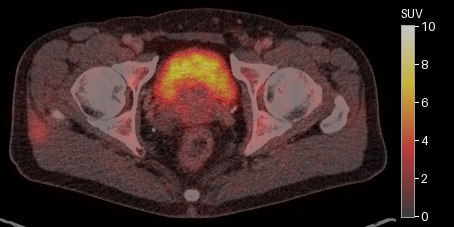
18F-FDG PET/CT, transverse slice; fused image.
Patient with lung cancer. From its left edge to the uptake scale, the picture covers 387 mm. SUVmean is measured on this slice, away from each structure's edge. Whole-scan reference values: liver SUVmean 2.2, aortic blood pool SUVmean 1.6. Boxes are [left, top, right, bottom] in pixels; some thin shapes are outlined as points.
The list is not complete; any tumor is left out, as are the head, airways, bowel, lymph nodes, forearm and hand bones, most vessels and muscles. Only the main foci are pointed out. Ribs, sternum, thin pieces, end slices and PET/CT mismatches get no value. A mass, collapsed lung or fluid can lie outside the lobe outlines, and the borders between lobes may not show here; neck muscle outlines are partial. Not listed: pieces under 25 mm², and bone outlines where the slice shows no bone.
Pelvic level.
Urinary bladder [155, 48, 235, 101]: peak SUV 7.9 in this picture. The left femoral artery is at [262, 38, 272, 46]. Right external iliac or femoral artery at [122, 33, 131, 43]. Left femoral vein: [253, 41, 263, 52]. Right external iliac or femoral vein: [132, 38, 143, 51]. The left gluteus maximus is at [213, 127, 363, 200], SUVmean 0.7. Right gluteus maximus [32, 124, 169, 200]: SUVmean 0.8. Right gluteus medius, [28, 70, 54, 120], SUVmean 0.8. Right gluteus minimus at [50, 95, 61, 111]. Left iliopsoas, [269, 40, 311, 65], SUVmean 0.8. Right iliopsoas, [84, 33, 123, 59], SUVmean 0.8. The left hip bone around the acetabulum is at outline 230,55 242,63 275,67 272,76 258,86 258,106 291,124 249,154 245,154 245,149 253,132 252,98 247,86 233,74, SUVmean 1.5. Right hip bone around the acetabulum, outline 155,57 154,72 138,90 135,104 134,132 140,146 136,154 117,137 90,121 112,115 122,101 126,103 130,97 129,84 125,82 124,85 113,71 113,64 125,61 148,63, SUVmean 1.4. Coccyx or lowest sacrum: [184, 189, 198, 200]. Left femur, [264, 67, 322, 122] and [321, 95, 348, 132], SUVmean 0.7. The right femur is at [71, 66, 125, 120] and [53, 110, 61, 119], SUVmean 0.6.